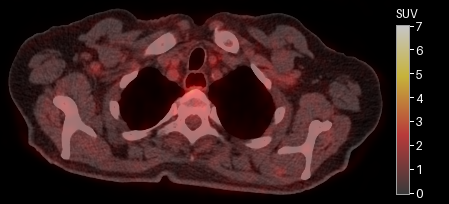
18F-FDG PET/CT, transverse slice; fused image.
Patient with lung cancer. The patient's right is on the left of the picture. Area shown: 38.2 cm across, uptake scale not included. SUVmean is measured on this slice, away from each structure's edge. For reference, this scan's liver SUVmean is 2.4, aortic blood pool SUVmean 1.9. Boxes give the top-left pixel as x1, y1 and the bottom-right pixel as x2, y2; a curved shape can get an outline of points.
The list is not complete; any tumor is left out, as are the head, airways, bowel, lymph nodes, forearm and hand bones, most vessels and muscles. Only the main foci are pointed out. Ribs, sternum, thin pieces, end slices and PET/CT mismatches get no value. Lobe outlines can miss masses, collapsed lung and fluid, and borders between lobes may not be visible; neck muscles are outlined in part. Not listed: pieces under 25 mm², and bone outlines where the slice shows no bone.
Level of the thoracic inlet.
| Structure | Location | Uptake |
|---|---|---|
| left upper lobe | x1=209 y1=68 x2=272 y2=138 | SUVmean 0.3, well below the liver |
| right upper lobe | x1=120 y1=69 x2=182 y2=128 | SUVmean 0.3, well below the liver |
| left deep back muscles | x1=196 y1=137 x2=227 y2=159 | SUVmean 0.9 |
| right deep back muscles | x1=154 y1=132 x2=187 y2=156 | SUVmean 0.9 |
| left clavicle | x1=214 y1=28 x2=238 y2=51 | SUVmean 1.2 |
| right clavicle | x1=146 y1=32 x2=176 y2=53 | SUVmean 1.0 |
| left scapula | outline 314,120 329,121 331,125 315,138 309,176 303,179 304,156 277,152 284,146 303,144 | SUVmean 1.1 |
| right scapula | outline 59,95 73,100 80,119 95,134 93,137 76,131 70,138 68,158 62,156 65,114 53,102 | SUVmean 1.1 |
| vertebrae (parts of two levels) | x1=179 y1=89 x2=207 y2=102 and outline 206,106 208,124 222,139 212,133 200,135 193,141 179,130 161,136 157,133 177,119 179,108 | - |
| right ribs | x1=120 y1=72 x2=136 y2=87 and x1=111 y1=102 x2=118 y2=118 and x1=163 y1=105 x2=176 y2=120 and x1=123 y1=125 x2=156 y2=139 | - |
| left ribs | x1=251 y1=65 x2=270 y2=88 and x1=274 y1=108 x2=284 y2=122 and x1=210 y1=108 x2=218 y2=121 and x1=246 y1=137 x2=270 y2=147 | - |